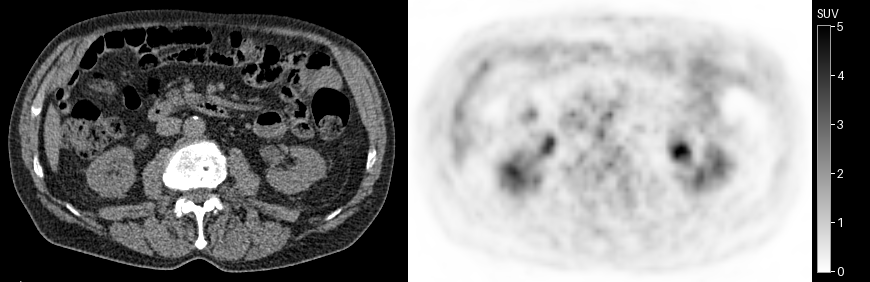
PET/CT with FDG, transverse slice; CT on the left, PET in inverted gray scale on the right.
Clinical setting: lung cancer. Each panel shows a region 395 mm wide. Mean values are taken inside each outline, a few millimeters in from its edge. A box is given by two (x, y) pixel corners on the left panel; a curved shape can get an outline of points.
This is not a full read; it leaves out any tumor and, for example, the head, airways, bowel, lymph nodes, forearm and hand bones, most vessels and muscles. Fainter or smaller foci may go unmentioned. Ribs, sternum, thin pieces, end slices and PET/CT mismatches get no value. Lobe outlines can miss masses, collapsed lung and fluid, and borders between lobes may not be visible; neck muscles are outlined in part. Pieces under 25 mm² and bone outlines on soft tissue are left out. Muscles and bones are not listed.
Abdominal level.
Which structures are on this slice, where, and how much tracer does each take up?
The left kidney is at (267, 146)-(326, 193), SUVmean 2.3. Right kidney, (86, 146)-(135, 196), SUVmean 2.5. Liver (43, 106)-(59, 170): SUVmean 1.6. Pancreas at (170, 91)-(182, 103). Aorta (183, 117)-(204, 137): SUVmean 1.9. Inferior vena cava (156, 117)-(179, 134): SUVmean 1.7.
Increased uptake in or close to the left kidney lies at (266, 145)-(279, 157); peak above SUV 5, the top of the scale.